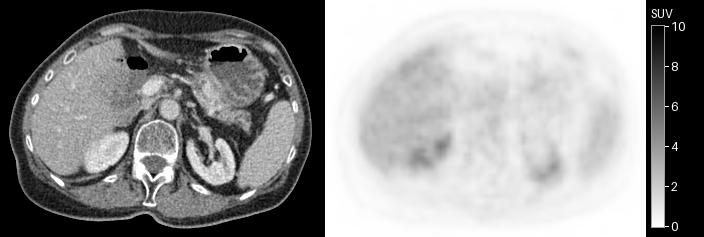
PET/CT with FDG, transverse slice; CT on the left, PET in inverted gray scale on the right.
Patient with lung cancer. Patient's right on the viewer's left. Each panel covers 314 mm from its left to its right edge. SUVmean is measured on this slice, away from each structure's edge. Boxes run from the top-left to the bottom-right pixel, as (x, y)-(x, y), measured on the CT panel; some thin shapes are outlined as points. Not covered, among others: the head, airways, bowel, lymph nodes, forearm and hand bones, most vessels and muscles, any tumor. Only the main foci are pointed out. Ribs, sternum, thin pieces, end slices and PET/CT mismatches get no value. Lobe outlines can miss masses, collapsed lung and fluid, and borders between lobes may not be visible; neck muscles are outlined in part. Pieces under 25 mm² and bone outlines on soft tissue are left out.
The slice passes through the abdomen.
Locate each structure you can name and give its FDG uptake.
Left adrenal gland at (192, 110)-(198, 122). The left kidney is at (185, 138)-(234, 185), SUVmean 2.5, similar to the liver. Right kidney (85, 132)-(128, 173): SUVmean 3.7, above the liver. Liver (32, 38)-(129, 174) and (142, 43)-(175, 59): SUVmean 2.5. Pancreas outline (196, 73) (203, 75) (211, 84) (214, 96) (230, 110) (249, 113) (249, 131) (237, 123) (221, 122) (205, 114) (187, 82) (187, 78): SUVmean 1.4, below the liver. Spleen, (236, 101)-(294, 188), SUVmean 1.8, below the liver. Stomach, (201, 43)-(266, 108), SUVmean 1.2, below the liver. The aorta is at (159, 100)-(180, 119), SUVmean 1.9, below the liver. The inferior vena cava is at (133, 101)-(151, 114). The portal and splenic vein is at (141, 80)-(161, 96), SUVmean 1.5, below the liver. Left deep back muscles (159, 184)-(220, 214): SUVmean 0.9. The right deep back muscles are at (79, 181)-(141, 205), SUVmean 0.8. The vertebrae (parts of two levels) are at (133, 120)-(177, 177) and (165, 167)-(172, 180) and (138, 169)-(168, 205), SUVmean 1.5. Right ribs at (64, 52)-(74, 63) and (45, 70)-(52, 80) and (32, 95)-(37, 105) and (27, 137)-(32, 151) and (52, 175)-(63, 185) and (104, 175)-(117, 180). Left ribs at (284, 77)-(291, 85) and (293, 103)-(297, 111) and (287, 147)-(294, 162) and (192, 184)-(208, 193) and (239, 190)-(254, 199).
On PET there is increased uptake at (88, 150)-(103, 163) and (110, 141)-(121, 153), in or next to the right kidney (brightest of these: peak SUV 5.2 in this picture).